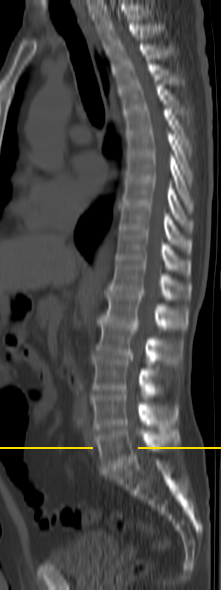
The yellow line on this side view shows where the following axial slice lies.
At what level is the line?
Level: L5.
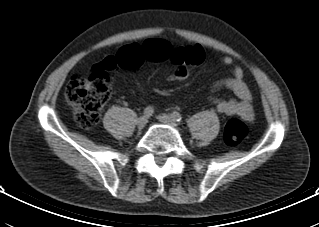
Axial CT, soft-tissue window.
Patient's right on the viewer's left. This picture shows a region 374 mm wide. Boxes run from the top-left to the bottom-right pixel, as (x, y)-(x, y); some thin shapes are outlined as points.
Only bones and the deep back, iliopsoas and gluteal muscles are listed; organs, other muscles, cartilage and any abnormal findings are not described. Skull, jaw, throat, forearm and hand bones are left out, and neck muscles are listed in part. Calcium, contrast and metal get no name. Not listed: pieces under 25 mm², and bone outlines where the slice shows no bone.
L5: (138, 125)-(191, 157) and (140, 159)-(177, 191). The left iliac bone is at outline (273, 124) (282, 126) (279, 145) (228, 171) (201, 200) (201, 184) (209, 167) (213, 163) (240, 159) (252, 152) (263, 141). The right iliac bone is at outline (42, 107) (53, 111) (62, 130) (81, 147) (91, 152) (106, 152) (110, 155) (118, 180) (115, 195) (105, 186) (99, 171) (87, 158) (67, 141) (42, 126) (38, 117). The sacrum is at (111, 154)-(125, 164). Left paraspinal muscles at (166, 178)-(197, 203). Right paraspinal muscles: (120, 170)-(155, 201). Left gluteus medius: outline (265, 152) (270, 153) (270, 157) (263, 165) (236, 180) (221, 182) (231, 171). The right gluteus medius is at outline (46, 133) (67, 144) (90, 163) (99, 176) (98, 180) (62, 159) (47, 143) (44, 136). Left psoas muscle: (187, 112)-(217, 143). The left iliopsoas muscle is at (222, 154)-(233, 159). The right psoas muscle is at (104, 107)-(135, 137). Right iliacus muscle at (69, 133)-(98, 149).